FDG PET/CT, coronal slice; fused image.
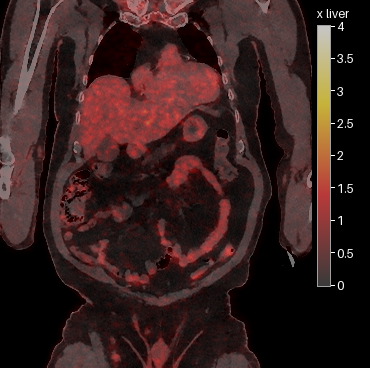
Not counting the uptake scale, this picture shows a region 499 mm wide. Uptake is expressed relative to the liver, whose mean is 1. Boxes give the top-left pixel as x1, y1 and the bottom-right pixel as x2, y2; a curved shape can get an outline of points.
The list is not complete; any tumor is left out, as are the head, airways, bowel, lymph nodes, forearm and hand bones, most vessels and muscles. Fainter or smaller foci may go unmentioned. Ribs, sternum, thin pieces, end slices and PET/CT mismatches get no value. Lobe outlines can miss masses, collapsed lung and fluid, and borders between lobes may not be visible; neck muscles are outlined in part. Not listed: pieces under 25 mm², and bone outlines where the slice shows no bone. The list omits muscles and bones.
The plane lies in the front part of the trunk.
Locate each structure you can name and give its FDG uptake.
Gallbladder: x1=96 y1=149 x2=118 y2=160. Liver, x1=80 y1=74 x2=190 y2=159, mean uptake on this slice 1.0 times the whole liver's mean. Right middle lobe x1=87 y1=50 x2=134 y2=83: mean uptake 0.2 times the liver's. Left upper lobe x1=178 y1=24 x2=220 y2=72: mean uptake 0.2 times the liver's. Right upper lobe, x1=96 y1=23 x2=139 y2=55, mean uptake 0.2 times the liver's. The pancreas is at x1=144 y1=143 x2=174 y2=162, mean uptake 0.2 times the liver's. Stomach x1=183 y1=114 x2=207 y2=139 and x1=128 y1=144 x2=143 y2=157: mean uptake 0.7 times the liver's. The myocardium is at x1=175 y1=60 x2=218 y2=103, mean uptake 0.7 times the liver's. Right atrium x1=131 y1=64 x2=149 y2=89: mean uptake 0.9 times the liver's. Left ventricle, x1=185 y1=66 x2=213 y2=98, mean uptake 0.9 times the liver's. Right ventricle x1=144 y1=48 x2=195 y2=105: mean uptake 0.9 times the liver's. The pulmonary artery is at x1=166 y1=45 x2=173 y2=48.